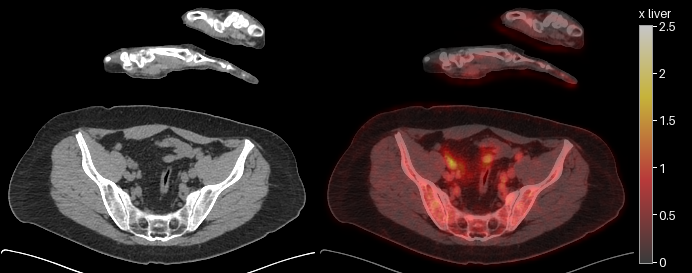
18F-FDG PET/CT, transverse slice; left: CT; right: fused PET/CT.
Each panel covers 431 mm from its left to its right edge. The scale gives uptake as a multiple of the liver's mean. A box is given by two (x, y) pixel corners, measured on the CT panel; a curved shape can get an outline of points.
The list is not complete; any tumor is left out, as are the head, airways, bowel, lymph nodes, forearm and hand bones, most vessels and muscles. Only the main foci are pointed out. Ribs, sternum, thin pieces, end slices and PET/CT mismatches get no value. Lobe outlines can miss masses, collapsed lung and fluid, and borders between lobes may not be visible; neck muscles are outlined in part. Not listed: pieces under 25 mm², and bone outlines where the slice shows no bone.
Pelvic level.
Structures:
- Left iliac artery: (196, 152)-(202, 158)
- Right iliac artery: (124, 172)-(129, 177)
- Left iliac vein: (188, 168)-(196, 177)
- Right iliac vein: (127, 174)-(135, 180)
- Right paraspinal muscles: (137, 238)-(144, 240)
- Left gluteus maximus: outline (252, 205) (257, 206) (257, 210) (235, 227) (201, 242) (190, 241) (192, 236) (215, 221) (235, 215); about 0.2 x liver
- Right gluteus maximus: outline (53, 190) (112, 224) (122, 231) (128, 240) (117, 240) (73, 219) (59, 208) (53, 196); about 0.3 x liver
- Left gluteus medius: outline (259, 158) (268, 166) (263, 193) (223, 214) (210, 218) (210, 212) (218, 202) (251, 177); about 0.3 x liver
- Right gluteus medius: outline (60, 144) (66, 145) (70, 167) (78, 180) (100, 198) (103, 205) (101, 209) (93, 208) (80, 199) (61, 192) (54, 185) (51, 180) (53, 156); about 0.3 x liver
- Left gluteus minimus: outline (250, 152) (254, 153) (254, 161) (249, 177) (245, 182) (225, 192) (242, 175) (244, 164); about 0.3 x liver
- Right gluteus minimus: outline (70, 140) (75, 141) (82, 169) (95, 188) (85, 183) (73, 171) (69, 160); about 0.3 x liver
- Left iliopsoas muscle: (195, 145)-(242, 184); about 0.3 x liver
- Right iliopsoas muscle: (86, 139)-(125, 180); about 0.3 x liver
- Left iliac bone: outline (246, 140) (250, 141) (253, 147) (243, 162) (241, 175) (234, 183) (221, 190) (211, 209) (197, 227) (191, 230) (191, 217) (198, 198) (197, 193) (207, 185) (223, 181) (230, 174) (241, 158); about 0.8 x liver
- Right iliac bone: outline (79, 131) (95, 169) (118, 189) (117, 194) (126, 215) (125, 222) (119, 227) (108, 214) (100, 187) (83, 169) (82, 152) (76, 137); about 0.9 x liver
- Sacrum: (119, 190)-(197, 240); about 0.7 x liver